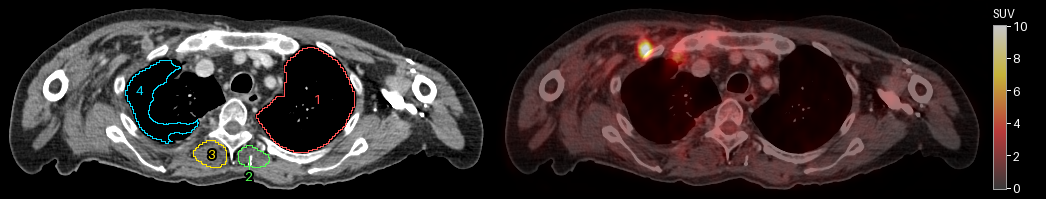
PET/CT with FDG, axial slice; CT on the left, PET fused with CT on the right.
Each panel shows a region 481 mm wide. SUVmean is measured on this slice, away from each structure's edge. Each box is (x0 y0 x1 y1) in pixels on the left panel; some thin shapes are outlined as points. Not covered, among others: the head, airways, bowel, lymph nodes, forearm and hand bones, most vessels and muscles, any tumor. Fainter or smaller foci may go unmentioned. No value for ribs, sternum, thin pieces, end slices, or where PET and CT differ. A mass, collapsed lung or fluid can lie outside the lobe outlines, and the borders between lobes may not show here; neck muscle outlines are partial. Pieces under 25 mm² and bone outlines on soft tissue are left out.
The slice passes through the chest.
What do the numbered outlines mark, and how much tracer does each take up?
1: left upper lobe, SUVmean 0.5
2: left deep back muscles, SUVmean 1.0
3: right deep back muscles, SUVmean 1.1
4: right upper lobe, SUVmean 0.6
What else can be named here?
Left humerus: (412 74 436 104); SUVmean 0.8
Right humerus: (43 69 68 101); SUVmean 0.9
Left scapula: outline 359,138 363,138 366,142 366,148 359,154 346,157 335,167 314,172 309,171 312,168 326,168 335,165 349,152
Right scapula: outline 111,125 119,127 128,143 143,160 152,166 160,166 164,170 161,171 142,163 126,144 113,141 107,134 107,128; SUVmean 1.0
Sternum: (213 31 277 49)
Vertebra: (209 99 251 156); SUVmean 1.7
Right ribs: (178 33 212 50) and (147 45 166 59) and (115 77 123 93) and (121 114 135 135)
Left ribs: (277 36 297 53) and (316 42 334 55) and (350 74 362 93) and (344 114 357 135) and outline 262,137 287,151 301,154 318,151 323,153 314,160 298,163 296,160 270,152
Focal uptake in the chest, right of the midline, next to a right rib, at (140 38 157 60): peak above SUV 10, the top of the scale. There is a focus of increased uptake in the chest, right of the midline, next to a right rib and the right upper lobe (peak SUV 4.7 in this picture), at (174 50 189 64).